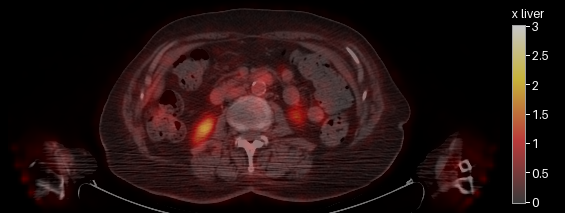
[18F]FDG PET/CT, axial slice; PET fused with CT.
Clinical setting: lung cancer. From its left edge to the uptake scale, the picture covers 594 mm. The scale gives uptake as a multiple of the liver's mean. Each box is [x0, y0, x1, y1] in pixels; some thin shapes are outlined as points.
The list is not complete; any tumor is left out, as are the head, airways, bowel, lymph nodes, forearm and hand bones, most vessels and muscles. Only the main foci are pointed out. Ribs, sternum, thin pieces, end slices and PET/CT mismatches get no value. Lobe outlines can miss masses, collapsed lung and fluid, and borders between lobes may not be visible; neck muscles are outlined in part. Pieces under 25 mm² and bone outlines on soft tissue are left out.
Abdominal level.
[{"structure": "right kidney", "location": "[196, 119, 212, 136]"}, {"structure": "liver", "location": "[154, 82, 163, 98]"}, {"structure": "pancreas", "location": "[223, 76, 240, 86]"}, {"structure": "aorta", "location": "[251, 80, 266, 95]"}, {"structure": "IVC", "location": "[227, 86, 244, 98]"}, {"structure": "left paraspinal muscles", "location": "[256, 145, 307, 177]", "uptake": "about 0.3 x liver"}, {"structure": "right paraspinal muscles", "location": "[195, 150, 245, 179]", "uptake": "about 0.3 x liver"}, {"structure": "left psoas muscle", "location": "[273, 105, 288, 135]", "uptake": "about 0.3 x liver"}, {"structure": "right psoas muscle", "location": "[214, 114, 225, 139]"}, {"structure": "vertebrae (parts of two levels)", "location": "[234, 96, 270, 126] and [261, 136, 267, 142] and outline 239,141 246,141 249,144 254,141 262,143 253,151 251,158 252,171 248,170 248,154 239,145"}, {"structure": "left rib", "location": "[362, 92, 365, 99]"}]